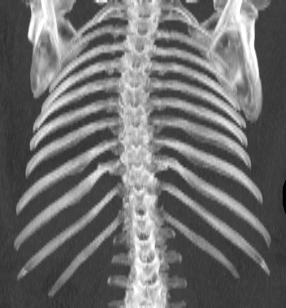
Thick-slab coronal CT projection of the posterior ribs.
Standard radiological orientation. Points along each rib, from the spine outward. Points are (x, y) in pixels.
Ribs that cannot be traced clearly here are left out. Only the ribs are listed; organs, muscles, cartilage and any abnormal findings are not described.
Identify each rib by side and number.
Right 1st rib: (115, 5)
Left 1st rib: (174, 5)
Right 2nd rib: (115, 15)
Left 2nd rib: (173, 16)
Right 3rd rib: (113, 31) (92, 36)
Left 3rd rib: (171, 34) (191, 42)
Right 4th rib: (110, 48) (88, 56) (64, 74)
Left 4th rib: (168, 52) (188, 57) (206, 66)
Right 5th rib: (107, 66) (85, 73) (63, 86)
Left 5th rib: (165, 67) (185, 71) (205, 80)
Right 6th rib: (105, 85) (84, 90) (63, 100)
Left 6th rib: (163, 84) (184, 88) (205, 96)
Right 7th rib: (105, 105) (84, 111) (64, 120)
Left 7th rib: (163, 103) (184, 106) (205, 114)
Right 8th rib: (106, 123) (85, 131) (65, 142)
Left 8th rib: (164, 121) (185, 126) (206, 135)
Right 9th rib: (106, 145) (86, 158) (66, 169)
Left 9th rib: (165, 142) (186, 152) (208, 161)
Right 10th rib: (108, 167) (88, 183) (69, 197)
Left 10th rib: (166, 161) (188, 176) (210, 190)
Right 11th rib: (110, 194) (91, 214) (72, 228)
Left 11th rib: (168, 187) (190, 202) (213, 221)
Right 12th rib: (113, 225) (95, 242) (77, 261)
Left 12th rib: (171, 220) (194, 237) (218, 254)